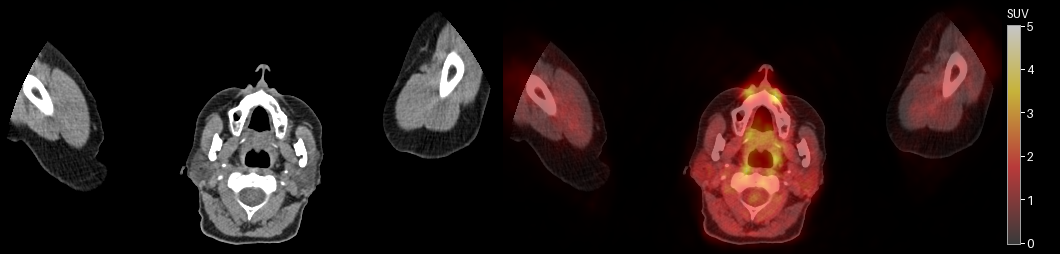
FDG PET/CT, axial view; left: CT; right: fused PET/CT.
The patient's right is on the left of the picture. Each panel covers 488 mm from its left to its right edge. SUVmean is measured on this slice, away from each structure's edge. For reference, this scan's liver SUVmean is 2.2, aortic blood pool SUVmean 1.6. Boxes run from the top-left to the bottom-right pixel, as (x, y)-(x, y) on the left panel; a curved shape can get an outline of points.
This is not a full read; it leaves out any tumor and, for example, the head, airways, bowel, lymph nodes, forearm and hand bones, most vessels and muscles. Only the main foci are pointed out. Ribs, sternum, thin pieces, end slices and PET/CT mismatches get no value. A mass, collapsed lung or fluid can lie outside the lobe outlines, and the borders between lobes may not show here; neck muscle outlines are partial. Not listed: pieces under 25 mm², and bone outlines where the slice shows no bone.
Level of the upper cervical spine.
[{"structure": "left humerus", "location": "(439, 53)-(463, 98)", "uptake": "mean SUV 1.2"}, {"structure": "right humerus", "location": "(24, 76)-(54, 115)", "uptake": "mean SUV 1.2"}, {"structure": "cervical vertebrae (parts of two levels)", "location": "(229, 173)-(239, 186) and (235, 174)-(271, 192) and (266, 176)-(274, 189) and (243, 205)-(260, 217)"}]
There is a focus of increased uptake at the level of the upper neck, over 4 cm in front of the spine (SUV up to 4.1 here), at (268, 91)-(277, 101). A focus of increased uptake lies at the level of the upper neck, near the midline, next to the spine, at (240, 163)-(247, 175); SUV up to 4.0 here. Focal uptake at the level of the upper neck, left of the midline, in front of the spine, at (269, 152)-(277, 163): SUV up to 3.7 here. Focal uptake at the level of the upper neck, over 4 cm in front of the spine, near the midline, at (243, 89)-(249, 96): SUV up to 3.4 here. Focal uptake at the level of the upper neck, near the midline, in front of the spine, at (244, 130)-(251, 140): SUV up to 3.3 here.